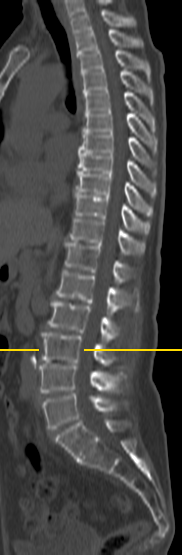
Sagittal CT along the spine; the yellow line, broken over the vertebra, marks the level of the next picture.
The line crosses the L3 vertebral body.
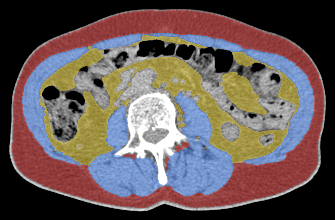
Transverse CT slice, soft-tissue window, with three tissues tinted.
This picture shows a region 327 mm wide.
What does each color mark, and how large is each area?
Yellow: visceral fat, 93 cm²
Red: subcutaneous fat, 146 cm²
Blue: skeletal muscle, 119 cm²